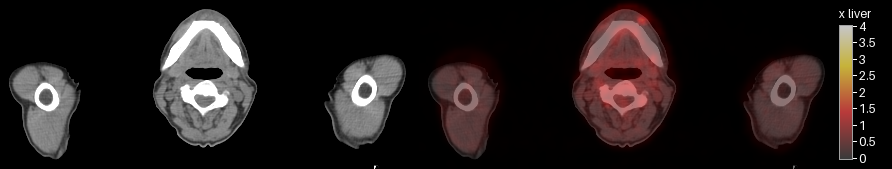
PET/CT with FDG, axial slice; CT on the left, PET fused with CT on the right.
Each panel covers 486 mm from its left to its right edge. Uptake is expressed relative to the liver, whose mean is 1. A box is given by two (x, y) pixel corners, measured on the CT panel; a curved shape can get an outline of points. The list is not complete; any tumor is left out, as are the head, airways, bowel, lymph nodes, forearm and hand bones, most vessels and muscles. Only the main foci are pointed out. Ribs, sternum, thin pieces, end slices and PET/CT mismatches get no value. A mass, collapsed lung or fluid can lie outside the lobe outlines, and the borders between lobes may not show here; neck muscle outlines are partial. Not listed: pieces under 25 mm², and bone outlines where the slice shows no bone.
Level of the middle cervical spine.
Left humerus, (352, 74)-(376, 105), mean uptake 0.3 times the liver's. Right humerus, (34, 82)-(58, 110), mean uptake 0.4 times the liver's. Cervical vertebra, (180, 80)-(227, 114), mean uptake 1.0 times the liver's.
A focus of increased uptake lies at the level of the middle of the neck, over 4 cm in front of the spine, at (220, 18)-(225, 21); peak uptake 1.6 times the liver's mean.